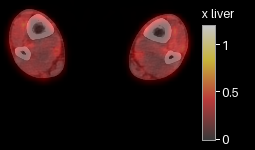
FDG PET/CT, transverse slice; PET fused with CT.
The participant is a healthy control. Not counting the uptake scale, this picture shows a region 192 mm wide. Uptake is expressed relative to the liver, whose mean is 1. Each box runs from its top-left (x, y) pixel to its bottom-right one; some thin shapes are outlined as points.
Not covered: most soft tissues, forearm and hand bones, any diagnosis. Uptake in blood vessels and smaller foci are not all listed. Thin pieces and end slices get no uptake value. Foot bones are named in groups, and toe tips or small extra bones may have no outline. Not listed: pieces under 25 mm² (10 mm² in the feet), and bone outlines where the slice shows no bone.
Lower legs.
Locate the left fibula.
At (164, 50) to (180, 63).
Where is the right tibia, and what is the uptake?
At (26, 14) to (53, 39); mean uptake 0.1 times the liver's.
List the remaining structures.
Right fibula: (15, 46) to (30, 60)
Left tibia: (144, 18) to (171, 43); mean uptake 0.1 times the liver's